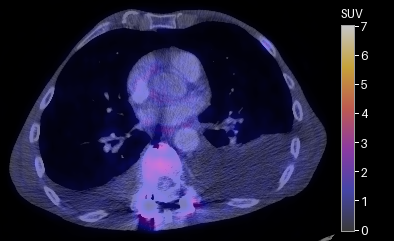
18F-FDG PET/CT, axial view; PET fused with CT.
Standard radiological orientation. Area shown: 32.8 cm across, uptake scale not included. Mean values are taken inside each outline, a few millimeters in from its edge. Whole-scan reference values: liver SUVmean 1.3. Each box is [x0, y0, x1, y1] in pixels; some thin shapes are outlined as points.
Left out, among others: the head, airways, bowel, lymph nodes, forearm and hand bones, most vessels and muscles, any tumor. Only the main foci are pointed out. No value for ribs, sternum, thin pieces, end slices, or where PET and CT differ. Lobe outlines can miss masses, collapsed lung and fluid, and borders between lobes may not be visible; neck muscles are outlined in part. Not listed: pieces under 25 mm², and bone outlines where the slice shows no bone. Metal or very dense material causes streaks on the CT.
Chest.
| Structure | Location | Uptake |
|---|---|---|
| left lower lobe | [240, 97, 292, 142] and [207, 129, 221, 147] and [208, 112, 226, 120] | SUVmean 0.4, well below the liver |
| right lower lobe | [40, 121, 114, 190] and [117, 136, 142, 163] and [116, 117, 130, 134] | SUVmean 0.3, well below the liver |
| right middle lobe | [42, 58, 136, 129] | SUVmean 0.3, well below the liver |
| left upper lobe | [163, 23, 288, 112] | SUVmean 0.2, well below the liver |
| right upper lobe | [69, 29, 168, 65] | SUVmean 0.3, well below the liver |
| left atrium | [142, 97, 201, 123] | SUVmean 1.2, similar to the liver |
| right atrium | [125, 58, 150, 102] | SUVmean 1.4, similar to the liver |
| aorta | [174, 127, 199, 151] and [157, 75, 185, 94] | SUVmean 1.1, below the liver |
| junction of the right ventricular outflow tract and the main pulmonary artery | [165, 52, 201, 80] | SUVmean 1.0, below the liver |
| left deep back muscles | [198, 205, 218, 217] | - |
| right deep back muscles | [113, 212, 147, 228] | SUVmean 1.0 |
| sternum | [143, 14, 178, 28] | - |
| vertebra | [131, 143, 195, 205] | SUVmean 2.1 |
| right ribs | [77, 32, 93, 48] and [40, 87, 53, 109] and [29, 124, 39, 142] and [35, 157, 44, 177] and [45, 187, 59, 205] and [80, 210, 107, 220] | - |
| left ribs | [260, 38, 275, 56] and [293, 101, 301, 120] and [291, 138, 299, 157] and [277, 166, 292, 189] and [228, 198, 256, 206] | - |